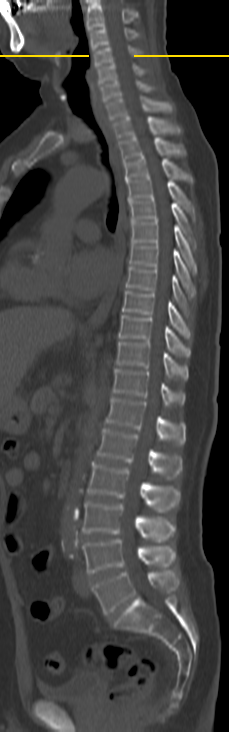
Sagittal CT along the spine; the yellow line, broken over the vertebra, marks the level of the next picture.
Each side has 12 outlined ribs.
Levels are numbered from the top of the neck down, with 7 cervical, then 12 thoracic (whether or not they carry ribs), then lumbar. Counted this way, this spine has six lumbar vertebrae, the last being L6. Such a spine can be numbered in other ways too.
The line crosses the C4 vertebral body.
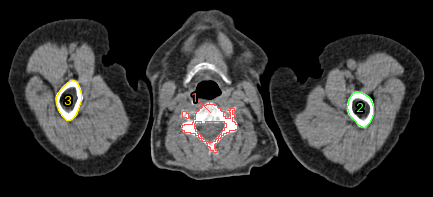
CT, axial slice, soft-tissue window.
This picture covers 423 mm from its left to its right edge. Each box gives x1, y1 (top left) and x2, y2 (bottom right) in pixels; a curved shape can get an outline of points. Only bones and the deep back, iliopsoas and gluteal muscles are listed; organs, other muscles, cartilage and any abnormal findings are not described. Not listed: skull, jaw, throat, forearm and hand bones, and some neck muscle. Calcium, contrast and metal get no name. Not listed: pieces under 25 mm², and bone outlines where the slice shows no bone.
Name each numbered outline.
1: C4 vertebra
2: left humerus
3: right humerus